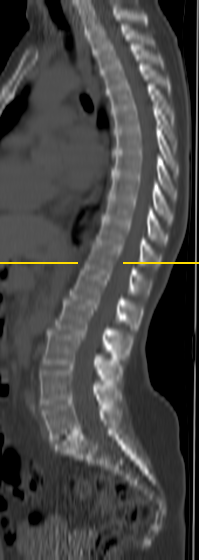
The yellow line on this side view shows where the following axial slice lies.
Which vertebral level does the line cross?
The line runs through the body of T12.
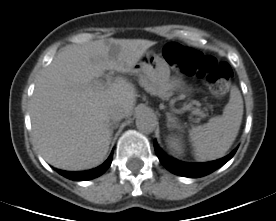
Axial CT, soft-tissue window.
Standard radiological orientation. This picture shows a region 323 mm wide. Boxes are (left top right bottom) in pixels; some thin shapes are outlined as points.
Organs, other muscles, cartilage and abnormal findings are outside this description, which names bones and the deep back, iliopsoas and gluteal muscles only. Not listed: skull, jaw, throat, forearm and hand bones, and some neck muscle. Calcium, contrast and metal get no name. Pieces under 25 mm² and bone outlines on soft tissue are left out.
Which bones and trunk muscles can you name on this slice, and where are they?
Labeled structures:
Part of T11: (126 175 149 195)
T12: (116 131 152 182)
Left rib 7: (229 54 238 66)
Left rib 8: (241 83 246 93)
Left rib 9: (245 117 250 132)
Left rib 10: (219 159 233 172)
Left rib 11: (178 178 192 183)
Left rib 12: (152 156 158 164)
Right rib 7: (43 56 50 65)
Right rib 8: (28 84 33 95)
Right rib 9: (26 115 29 129)
Right rib 10: (40 158 51 171)
Right rib 11: (78 181 91 186)
Right rib 12: (111 160 116 168)
Left paraspinal muscles: (142 177 191 198)
Right paraspinal muscles: (84 178 130 200)